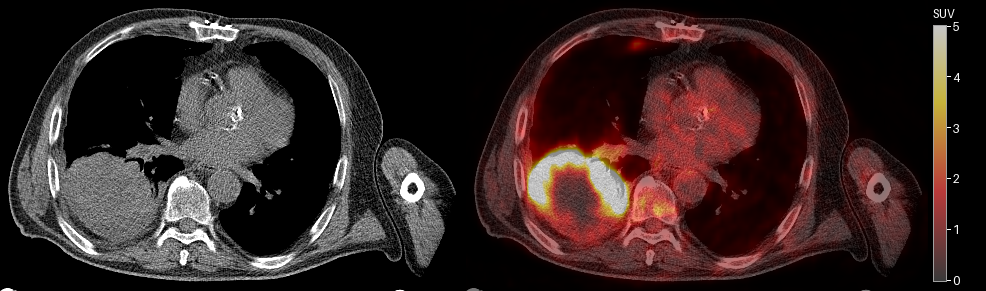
[18F]FDG PET/CT, transverse slice; left: CT; right: fused PET/CT.
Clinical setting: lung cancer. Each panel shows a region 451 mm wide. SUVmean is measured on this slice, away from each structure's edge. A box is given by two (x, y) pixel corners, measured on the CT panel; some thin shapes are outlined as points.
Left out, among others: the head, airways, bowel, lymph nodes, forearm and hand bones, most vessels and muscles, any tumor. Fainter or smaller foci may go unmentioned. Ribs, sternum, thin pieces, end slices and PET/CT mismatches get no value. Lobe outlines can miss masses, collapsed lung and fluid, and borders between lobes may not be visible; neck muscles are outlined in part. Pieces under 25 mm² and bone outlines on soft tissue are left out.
The slice passes through the chest.
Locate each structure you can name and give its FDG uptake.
Left lower lobe (219, 164)-(327, 255): SUVmean 0.4. Right lower lobe (64, 124)-(147, 159) and (149, 156)-(181, 181): SUVmean 0.8. The right middle lobe is at (67, 38)-(181, 143), SUVmean 0.4. Left upper lobe (244, 42)-(340, 181): SUVmean 0.3. Right upper lobe at (141, 36)-(209, 57) and (144, 58)-(150, 66). Myocardium (241, 92)-(297, 155): SUVmean 1.1. Left atrium (182, 128)-(258, 166): SUVmean 1.3. The right atrium is at (173, 76)-(204, 129), SUVmean 0.8. Left ventricle, (233, 107)-(283, 147), SUVmean 1.3. Right ventricle, (211, 67)-(270, 101), SUVmean 1.0. The aorta is at (207, 170)-(240, 203) and (205, 98)-(226, 121), SUVmean 1.1. The left deep back muscles are at (190, 244)-(232, 268), SUVmean 0.7. Right deep back muscles (136, 241)-(178, 263): SUVmean 0.6. Left humerus (400, 172)-(424, 202): SUVmean 0.5. Sternum: (197, 23)-(237, 40). Vertebrae (parts of two levels) (167, 178)-(209, 223) and outline (170, 229) (185, 235) (200, 230) (213, 242) (215, 251) (203, 240) (184, 243) (173, 237) (165, 238) (158, 246) (156, 244) (158, 239) and (181, 250)-(187, 264): SUVmean 2.0. Right ribs: (87, 33)-(118, 60) and (50, 107)-(60, 143) and (48, 159)-(58, 197) and (154, 220)-(164, 235) and outline (62, 221) (66, 222) (77, 235) (89, 241) (93, 245) (93, 251) (98, 254) (90, 254) (74, 243) (65, 234). Left ribs: (330, 81)-(344, 126) and (333, 158)-(346, 189) and outline (331, 207) (334, 207) (334, 209) (330, 213) (329, 220) (320, 234) (310, 241) (313, 237) (310, 232) (313, 225) (321, 217) (322, 213) and (208, 220)-(212, 230) and (251, 256)-(290, 268).
An area of increased uptake lies in the chest, right of the midline, next to the right lower lobe, covering (61, 146)-(163, 217); peak above SUV 5, the top of the scale.